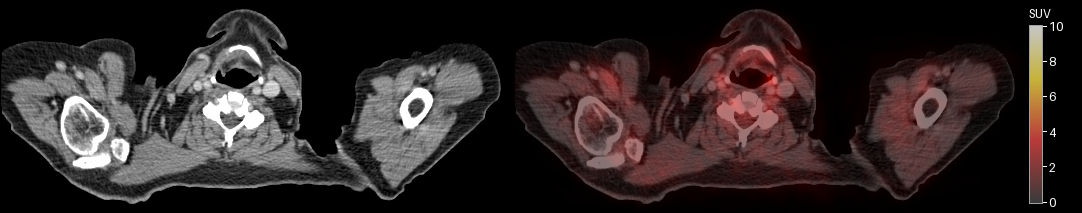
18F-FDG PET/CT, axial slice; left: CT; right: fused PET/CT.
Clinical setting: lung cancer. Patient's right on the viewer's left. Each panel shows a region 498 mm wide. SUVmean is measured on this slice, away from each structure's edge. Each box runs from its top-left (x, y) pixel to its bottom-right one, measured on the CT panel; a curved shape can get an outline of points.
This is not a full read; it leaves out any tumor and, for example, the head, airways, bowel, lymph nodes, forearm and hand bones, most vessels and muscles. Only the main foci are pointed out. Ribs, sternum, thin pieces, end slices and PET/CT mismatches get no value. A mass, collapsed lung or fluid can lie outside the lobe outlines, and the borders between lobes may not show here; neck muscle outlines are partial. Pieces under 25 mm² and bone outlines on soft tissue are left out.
Level of the middle cervical spine.
| Structure | Location | Uptake |
|---|---|---|
| right clavicle | (112, 140) to (128, 159) | mean SUV 1.4 |
| left humerus | (400, 88) to (432, 128) | mean SUV 0.8 |
| right humerus | (61, 96) to (108, 155) | mean SUV 0.9 |
| right scapula | (73, 144) to (111, 168) | mean SUV 0.8 |
| cervical vertebrae (parts of two levels) | outline (223, 96) (228, 110) (220, 110) (217, 114) (228, 129) (233, 129) (244, 119) (245, 113) (237, 113) (244, 100) (248, 103) (245, 113) (257, 111) (262, 120) (243, 124) (230, 131) (225, 129) (203, 111) (209, 103) (217, 107) and (249, 122) to (259, 127) and (225, 131) to (234, 145) | - |